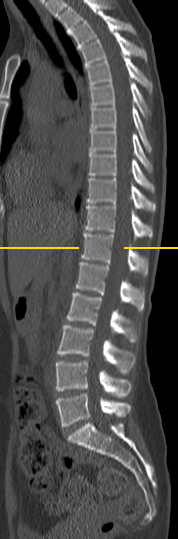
The yellow line on this side view shows where the following axial slice lies.
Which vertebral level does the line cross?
The line runs through the body of T12.
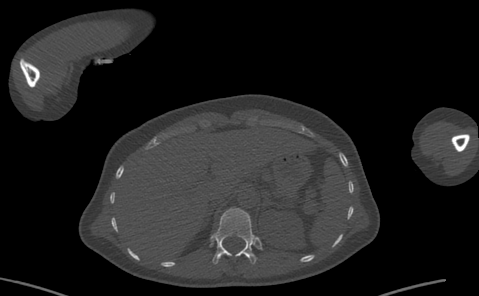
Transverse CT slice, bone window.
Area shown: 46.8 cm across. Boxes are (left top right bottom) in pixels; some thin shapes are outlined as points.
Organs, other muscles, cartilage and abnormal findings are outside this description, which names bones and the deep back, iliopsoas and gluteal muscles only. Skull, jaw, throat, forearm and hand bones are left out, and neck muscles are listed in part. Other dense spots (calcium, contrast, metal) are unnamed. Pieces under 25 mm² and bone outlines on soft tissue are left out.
Labeled structures:
T12: (213 209 255 263)
Left rib 6: (299 126 314 135)
Left rib 7: (339 153 347 166)
Left rib 8: (348 181 352 192)
Left rib 9: (347 207 352 218)
Left rib 10: (332 235 341 246)
Left rib 11: (301 255 314 262)
Left rib 12: (252 237 261 248)
Right rib 6: (145 138 158 149)
Right rib 7: (116 166 123 178)
Right rib 8: (110 192 113 203)
Right rib 9: (111 218 117 231)
Right rib 10: (128 249 140 260)
Right rib 11: (161 263 174 266)
Right rib 12: (211 236 214 243)
Left humerus: (451 134 469 151)
Right humerus: (20 58 40 87)
Left paraspinal muscles: (238 253 294 277)
Right paraspinal muscles: (179 253 230 275)